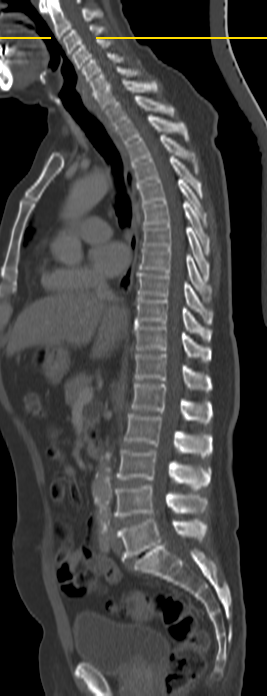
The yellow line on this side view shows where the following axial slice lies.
The line crosses the C3 vertebral body.
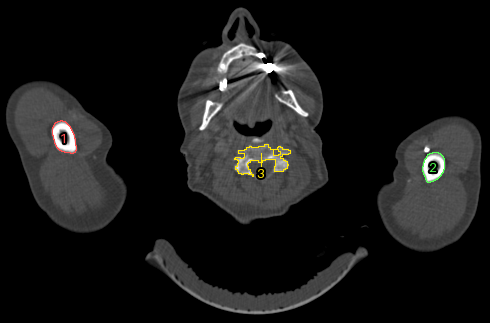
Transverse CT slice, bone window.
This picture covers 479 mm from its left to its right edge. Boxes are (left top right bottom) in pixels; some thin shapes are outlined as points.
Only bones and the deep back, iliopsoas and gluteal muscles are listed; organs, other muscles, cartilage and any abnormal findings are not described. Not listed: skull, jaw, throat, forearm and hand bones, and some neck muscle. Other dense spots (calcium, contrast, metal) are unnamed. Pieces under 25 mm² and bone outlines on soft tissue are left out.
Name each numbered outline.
1: right humerus
2: left humerus
3: C3
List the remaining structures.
Part of C2: (252 138 262 142)